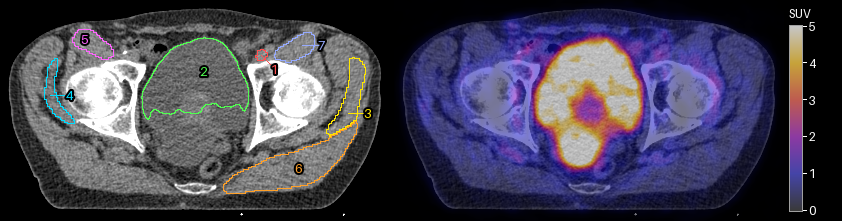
[18F]FDG PET/CT, axial view; left: CT; right: fused PET/CT.
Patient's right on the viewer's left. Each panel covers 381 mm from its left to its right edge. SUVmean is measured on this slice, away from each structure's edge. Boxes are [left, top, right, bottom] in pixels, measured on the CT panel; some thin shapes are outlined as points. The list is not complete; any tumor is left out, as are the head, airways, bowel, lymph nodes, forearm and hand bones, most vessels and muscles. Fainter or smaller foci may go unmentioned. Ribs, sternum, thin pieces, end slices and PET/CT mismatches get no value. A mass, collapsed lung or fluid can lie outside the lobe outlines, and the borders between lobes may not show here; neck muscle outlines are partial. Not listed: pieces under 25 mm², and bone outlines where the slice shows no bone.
The slice passes through the pelvis.
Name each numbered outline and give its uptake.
1: left external iliac or femoral vein
2: urinary bladder, peak over SUV 5, where the scale ends
3: left gluteus medius, SUVmean about 0.6
4: right gluteus minimus, SUVmean about 0.7
5: right iliopsoas, SUVmean about 0.7
6: left gluteus maximus, SUVmean about 0.6
7: left iliopsoas, SUVmean about 0.9
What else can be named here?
Left external iliac or femoral artery: [266, 44, 274, 51]
Right external iliac or femoral artery: [120, 46, 127, 53]
Right external iliac or femoral vein: [126, 50, 137, 60]
Right gluteus maximus: [35, 123, 168, 194]; SUVmean about 0.6
Right gluteus medius: [21, 54, 57, 128]; SUVmean about 0.7
Left gluteus minimus: [315, 50, 345, 126]; SUVmean about 0.7
Left hip bone around the acetabulum: [248, 60, 307, 150]; SUVmean about 0.8
Right hip bone around the acetabulum: [83, 60, 145, 150]; SUVmean about 1.0
Coccyx or lowest sacrum: [181, 183, 211, 193]
Left femur: [272, 70, 324, 117]; SUVmean about 0.5
Right femur: [65, 66, 122, 118]; SUVmean about 0.6
On PET there is increased uptake at [143, 41, 245, 156], in or next to the urinary bladder (peak over SUV 5, where the scale ends).
There is also increased uptake at [168, 155, 199, 165] (peak over SUV 5, where the scale ends).